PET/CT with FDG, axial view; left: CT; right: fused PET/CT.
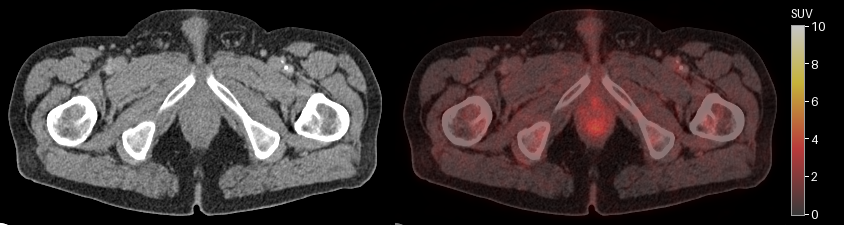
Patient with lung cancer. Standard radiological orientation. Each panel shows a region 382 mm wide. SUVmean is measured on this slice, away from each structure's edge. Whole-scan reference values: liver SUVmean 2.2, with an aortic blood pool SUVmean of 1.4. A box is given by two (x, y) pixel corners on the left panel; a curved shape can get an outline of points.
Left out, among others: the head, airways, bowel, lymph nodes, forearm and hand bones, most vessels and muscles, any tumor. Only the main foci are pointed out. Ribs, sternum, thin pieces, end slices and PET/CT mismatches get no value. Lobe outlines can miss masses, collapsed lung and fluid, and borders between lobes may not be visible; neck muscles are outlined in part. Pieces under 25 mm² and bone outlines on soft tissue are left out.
The slice passes through the pelvis.
[{"structure": "left gluteus maximus", "location": "(223, 147)-(356, 197)", "uptake": "SUVmean about 0.6"}, {"structure": "right gluteus maximus", "location": "(43, 147)-(176, 196)", "uptake": "SUVmean about 0.7"}, {"structure": "left iliopsoas", "location": "(297, 83)-(311, 97)"}, {"structure": "right iliopsoas", "location": "(83, 77)-(100, 97)", "uptake": "SUVmean about 1.0"}, {"structure": "left ischium and pubic bone", "location": "outline (209, 72) (228, 89) (252, 120) (279, 135) (279, 142) (270, 156) (257, 157) (246, 129) (207, 83)", "uptake": "SUVmean about 1.2"}, {"structure": "right ischium", "location": "(123, 121)-(154, 160)", "uptake": "SUVmean about 1.5"}, {"structure": "right pubic bone", "location": "outline (191, 73) (194, 77) (193, 85) (173, 105) (160, 111) (167, 95)", "uptake": "SUVmean about 1.2"}, {"structure": "left femur", "location": "(295, 93)-(349, 141)", "uptake": "SUVmean about 1.1"}, {"structure": "right femur", "location": "(46, 96)-(96, 145)", "uptake": "SUVmean about 1.2"}]